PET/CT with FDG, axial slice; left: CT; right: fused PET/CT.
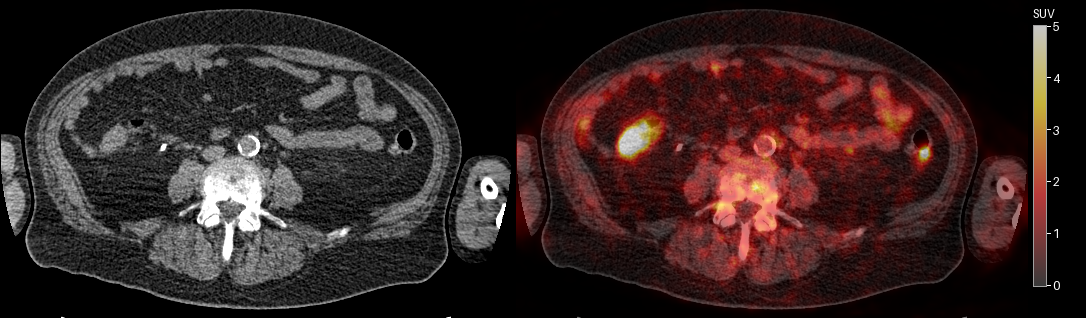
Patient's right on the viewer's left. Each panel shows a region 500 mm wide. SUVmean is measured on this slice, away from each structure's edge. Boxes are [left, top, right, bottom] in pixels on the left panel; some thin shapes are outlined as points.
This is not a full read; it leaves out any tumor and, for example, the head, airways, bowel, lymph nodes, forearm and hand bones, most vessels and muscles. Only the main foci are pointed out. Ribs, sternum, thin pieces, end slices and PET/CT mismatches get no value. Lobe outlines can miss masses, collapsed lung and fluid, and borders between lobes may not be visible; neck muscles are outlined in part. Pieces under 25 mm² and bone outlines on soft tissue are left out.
Lower abdomen, at the iliac crests.
Outlined structures:
Aorta: [238, 134, 259, 155]; SUVmean about 1.6
Inferior vena cava: [203, 145, 223, 159]; SUVmean about 1.7
Left deep back muscles: [235, 230, 303, 283]; SUVmean about 0.8
Right deep back muscles: [152, 225, 220, 276]; SUVmean about 0.9
Left psoas: [269, 167, 300, 207]; SUVmean about 1.1
Right psoas: [171, 160, 200, 199]; SUVmean about 1.1
Left ilium: [326, 227, 350, 240]
Vertebrae (parts of two levels): outline 232,171 253,174 260,187 259,206 282,220 285,226 260,215 259,227 252,229 254,224 245,216 238,218 246,205 231,198 215,201 219,213 211,213 202,223 197,221 201,210 199,204 180,215 181,211 203,201 206,177 222,177 230,173 228,178 233,182 235,173 and [204, 216, 217, 226] and [238, 219, 251, 230] and [223, 222, 234, 260]; SUVmean about 2.2
There is increased uptake outside the named organs at [103, 122, 132, 155] and [404, 148, 412, 158] (brightest of these: peak over SUV 5, where the scale ends).